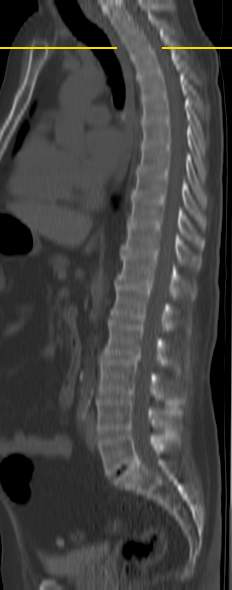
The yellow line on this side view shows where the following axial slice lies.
The line crosses the T3 vertebral body.
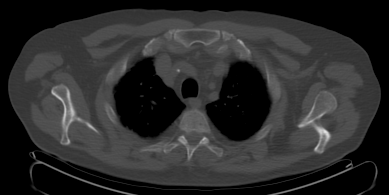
CT, axial slice, bone window.
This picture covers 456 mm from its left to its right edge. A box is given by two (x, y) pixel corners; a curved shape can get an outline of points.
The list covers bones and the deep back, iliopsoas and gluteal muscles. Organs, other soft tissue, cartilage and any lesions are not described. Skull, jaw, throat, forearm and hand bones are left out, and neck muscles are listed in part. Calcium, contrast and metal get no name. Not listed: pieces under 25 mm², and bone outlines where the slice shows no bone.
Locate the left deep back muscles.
At (194, 148)-(217, 165).
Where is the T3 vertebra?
At (180, 110)-(208, 131) and (183, 143)-(195, 159).
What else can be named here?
Left clavicle: (218, 44)-(227, 51)
Right 4th rib: (143, 143)-(160, 150)
Right 3rd rib: (106, 104)-(115, 123)
Right scapula: outline (60, 83) (68, 87) (78, 114) (95, 129) (79, 121) (72, 122) (67, 131) (67, 144) (60, 141) (63, 104) (51, 93) (52, 87)
Part of T4: (199, 137)-(221, 155) and (164, 143)-(178, 152) and (178, 136)-(186, 143)
Left 3rd rib: (255, 125)-(270, 140)
Left 1st rib: (239, 42)-(250, 59)
Right 2nd rib: (106, 58)-(126, 81)
Left scapula: (298, 91)-(336, 152)
Sternum: (172, 28)-(221, 46)
Right 1st rib: (142, 44)-(151, 55)
Right deep back muscles: (162, 146)-(185, 162)
Left 2nd rib: (266, 68)-(279, 99)